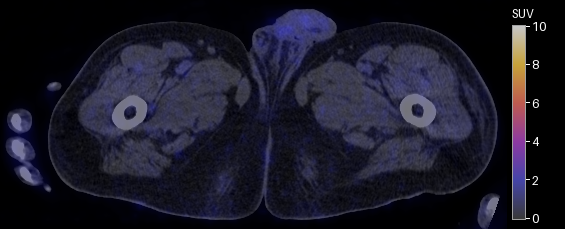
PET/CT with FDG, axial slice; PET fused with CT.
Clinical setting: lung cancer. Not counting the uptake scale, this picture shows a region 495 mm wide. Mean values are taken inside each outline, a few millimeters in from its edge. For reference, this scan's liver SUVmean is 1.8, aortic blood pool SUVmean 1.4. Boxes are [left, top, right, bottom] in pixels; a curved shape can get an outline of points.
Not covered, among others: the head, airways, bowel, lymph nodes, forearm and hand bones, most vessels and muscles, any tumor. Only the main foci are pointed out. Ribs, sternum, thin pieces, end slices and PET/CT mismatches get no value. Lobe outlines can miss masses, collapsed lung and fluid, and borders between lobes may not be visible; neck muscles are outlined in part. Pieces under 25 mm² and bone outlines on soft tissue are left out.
Upper thighs.
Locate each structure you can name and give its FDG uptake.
Left gluteus maximus, [371, 139, 428, 172], SUVmean about 0.5. Right gluteus maximus, [109, 142, 162, 173], SUVmean about 0.4. The left femur is at [400, 94, 435, 127], SUVmean about 0.4. Right femur [112, 95, 146, 129]: SUVmean about 0.5.